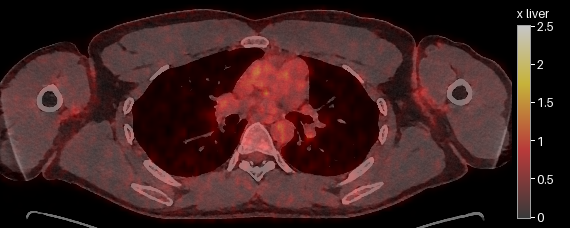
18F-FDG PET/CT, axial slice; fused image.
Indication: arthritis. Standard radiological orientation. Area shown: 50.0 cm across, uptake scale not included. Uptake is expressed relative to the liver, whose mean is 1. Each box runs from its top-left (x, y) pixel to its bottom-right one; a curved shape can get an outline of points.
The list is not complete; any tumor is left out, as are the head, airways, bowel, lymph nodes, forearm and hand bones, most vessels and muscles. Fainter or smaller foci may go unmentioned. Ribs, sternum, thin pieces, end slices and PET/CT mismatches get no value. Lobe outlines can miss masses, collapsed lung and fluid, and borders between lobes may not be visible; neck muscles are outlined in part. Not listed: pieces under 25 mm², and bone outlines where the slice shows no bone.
Chest.
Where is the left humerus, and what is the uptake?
At (447, 79) to (473, 106); about 0.1 x liver.
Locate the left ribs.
At (341, 65) to (362, 81) and (377, 97) to (387, 113) and (378, 125) to (387, 142) and (273, 151) to (297, 174) and (341, 157) to (374, 182).
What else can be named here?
Right humerus: (37, 85) to (62, 112); about 0.1 x liver
Vertebrae (parts of two levels): (239, 124) to (274, 153) and (241, 160) to (249, 166) and (264, 160) to (274, 166) and (239, 164) to (274, 181); about 0.6 x liver
Right ribs: (151, 65) to (168, 79) and (124, 97) to (133, 113) and (124, 123) to (133, 142) and (224, 150) to (240, 170) and (143, 160) to (177, 185)
Left scapula: outline (378, 182) (381, 182) (381, 186) (374, 192) (347, 204) (342, 201) (351, 191)
Right paraspinal muscles: (215, 171) to (253, 199); about 0.3 x liver
Sternum: (242, 36) to (268, 47)
Lower lobe of the left lung: (282, 133) to (361, 176); about 0.3 x liver
Pulmonary artery: (275, 62) to (305, 91) and (217, 102) to (247, 116); about 0.8 x liver
Upper lobe of the right lung: (132, 47) to (263, 132); about 0.2 x liver
Lower lobe of the right lung: (135, 119) to (246, 176); about 0.2 x liver
Upper lobe of the left lung: (304, 56) to (378, 159); about 0.2 x liver
Right scapula: (132, 183) to (172, 204)
Aorta: (250, 61) to (275, 86) and (272, 121) to (294, 143); about 0.9 x liver
Left atrium: (263, 100) to (273, 107)
Left paraspinal muscles: (263, 171) to (299, 199); about 0.3 x liver